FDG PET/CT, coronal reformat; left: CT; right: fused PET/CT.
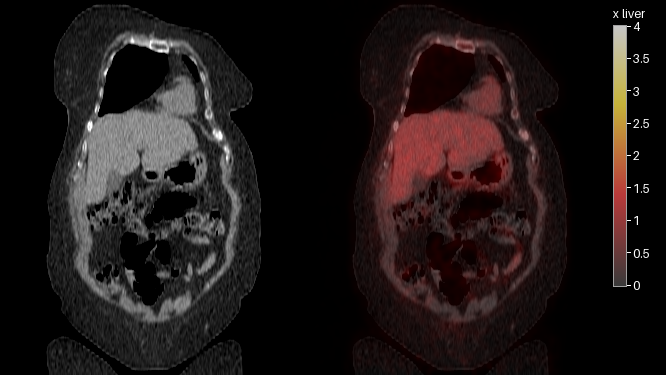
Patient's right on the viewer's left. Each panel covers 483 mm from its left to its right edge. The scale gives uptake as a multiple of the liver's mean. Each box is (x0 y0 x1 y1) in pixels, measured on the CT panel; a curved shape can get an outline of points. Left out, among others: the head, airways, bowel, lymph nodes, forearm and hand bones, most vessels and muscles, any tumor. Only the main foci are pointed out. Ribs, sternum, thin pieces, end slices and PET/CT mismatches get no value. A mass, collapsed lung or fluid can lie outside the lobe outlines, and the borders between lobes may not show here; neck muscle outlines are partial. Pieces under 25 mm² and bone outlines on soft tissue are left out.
The plane lies in the front part of the trunk.
| Structure | Location | Uptake |
|---|---|---|
| gallbladder | (107 172 121 193) | mean uptake 0.5 times the liver's |
| liver | (82 109 197 205) | here 0.9 times the whole liver's mean |
| right middle lobe | (98 81 160 115) | mean uptake 0.2 times the liver's |
| left upper lobe | (184 56 197 77) | - |
| right upper lobe | (107 47 166 80) | mean uptake 0.2 times the liver's |
| stomach | (142 153 206 190) | mean uptake 0.6 times the liver's |
| right ventricle | (159 78 195 115) | mean uptake 0.6 times the liver's |
| sternum | (149 41 168 52) | - |
| right ribs | (125 37 132 40) and (111 53 114 58) and (104 69 107 77) and (100 87 102 96) and (95 106 98 111) and (88 122 91 130) and (83 141 85 149) | - |
| left ribs | (205 106 211 118) and (213 128 221 140) | - |